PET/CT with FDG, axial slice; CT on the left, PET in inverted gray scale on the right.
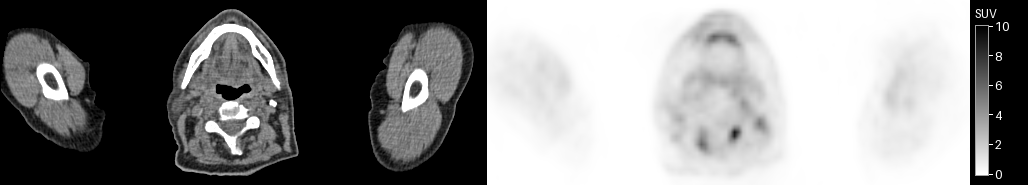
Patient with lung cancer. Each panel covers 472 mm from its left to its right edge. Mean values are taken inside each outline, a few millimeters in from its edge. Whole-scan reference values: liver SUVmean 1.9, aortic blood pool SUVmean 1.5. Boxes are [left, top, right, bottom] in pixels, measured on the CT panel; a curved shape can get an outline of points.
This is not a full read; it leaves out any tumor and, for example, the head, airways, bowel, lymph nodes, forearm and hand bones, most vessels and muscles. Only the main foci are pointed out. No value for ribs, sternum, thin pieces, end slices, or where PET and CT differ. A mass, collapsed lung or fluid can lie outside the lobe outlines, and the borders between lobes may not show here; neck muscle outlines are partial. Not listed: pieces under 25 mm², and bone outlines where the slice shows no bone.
Level of the upper cervical spine.
Outlined structures:
Left humerus: [402, 68, 427, 111]; SUVmean 1.4
Right humerus: [36, 63, 67, 100]; SUVmean 1.1
Cervical vertebrae (parts of two levels): [221, 101, 237, 108] and [235, 106, 247, 117] and [248, 117, 259, 127] and [206, 121, 213, 128] and [208, 123, 240, 154] and [240, 123, 253, 134]
There is a focus of increased uptake at the level of the upper neck, left of the midline, next to the spine (peak SUV 9.1 in this picture), at [240, 124, 255, 146]. Focal uptake at the level of the upper neck, over 4 cm in front of the spine, near the midline, at [205, 21, 254, 49]: peak SUV 6.1 in this picture. A focus of increased uptake lies at the level of the upper neck, right of the midline, next to the spine, at [208, 132, 226, 154]; peak SUV 5.9 in this picture. Increased uptake at the level of the upper neck, left of the midline, beside the spine covers [200, 69, 281, 134] (peak SUV 5.3 in this picture). There is a focus of increased uptake at the level of the upper neck, right of the midline, beside the spine (peak SUV 3.2 in this picture), at [188, 114, 196, 123].